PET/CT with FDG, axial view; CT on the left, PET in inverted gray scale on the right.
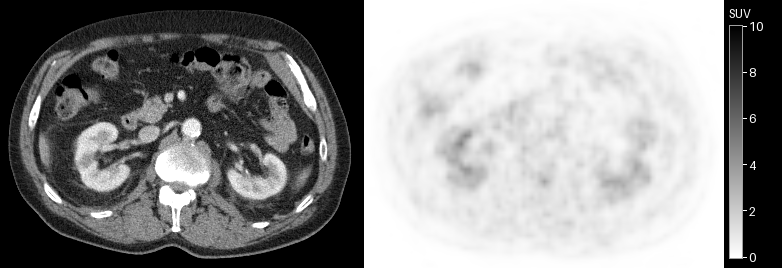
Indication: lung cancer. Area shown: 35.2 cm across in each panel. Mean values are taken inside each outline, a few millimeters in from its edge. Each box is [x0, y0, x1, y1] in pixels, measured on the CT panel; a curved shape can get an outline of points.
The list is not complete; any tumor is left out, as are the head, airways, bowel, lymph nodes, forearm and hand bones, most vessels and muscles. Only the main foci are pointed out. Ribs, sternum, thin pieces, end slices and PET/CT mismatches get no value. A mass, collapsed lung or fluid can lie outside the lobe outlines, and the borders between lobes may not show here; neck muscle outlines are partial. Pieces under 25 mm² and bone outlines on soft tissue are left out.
The slice passes through the abdomen.
| Structure | Location | Uptake |
|---|---|---|
| left kidney | [228, 154, 287, 199] | SUVmean 2.4 |
| right kidney | [74, 121, 130, 190] | SUVmean 2.5 |
| liver | [38, 137, 48, 163] | - |
| pancreas | [138, 97, 167, 122] | SUVmean 1.8 |
| spleen | [298, 172, 307, 185] | - |
| aorta | [181, 118, 200, 137] | SUVmean 1.6 |
| inferior vena cava | [138, 126, 159, 142] | SUVmean 1.5 |
| left deep back muscles | [183, 205, 250, 245] | SUVmean 1.0 |
| right deep back muscles | [95, 201, 168, 237] | SUVmean 0.9 |
| left psoas | [211, 166, 219, 188] | - |
| right psoas | [143, 163, 153, 180] | - |
| vertebrae (parts of two levels) | [155, 154, 205, 183] and [160, 186, 168, 200] and [163, 189, 190, 231] and [189, 191, 196, 199] | SUVmean 1.4 |
| right ribs | [29, 95, 40, 125] and [44, 183, 60, 202] and [91, 211, 110, 216] | - |
| left ribs | [305, 91, 314, 108] and [320, 138, 327, 157] and [297, 195, 313, 211] and [254, 223, 268, 227] | - |
Increased uptake in or close to the right kidney lies at [93, 139, 98, 146]; peak SUV 4.7 in this picture.